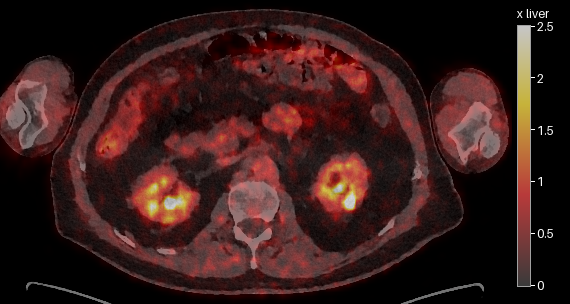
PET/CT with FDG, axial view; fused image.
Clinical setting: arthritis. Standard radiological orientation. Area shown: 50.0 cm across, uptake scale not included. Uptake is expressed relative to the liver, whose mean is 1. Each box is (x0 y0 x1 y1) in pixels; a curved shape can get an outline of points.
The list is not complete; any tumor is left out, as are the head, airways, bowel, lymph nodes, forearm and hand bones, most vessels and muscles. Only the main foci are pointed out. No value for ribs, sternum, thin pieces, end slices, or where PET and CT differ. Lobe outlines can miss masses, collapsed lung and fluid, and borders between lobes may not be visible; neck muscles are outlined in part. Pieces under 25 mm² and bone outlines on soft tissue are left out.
Abdomen.
[{"structure": "left kidney", "location": "(312 153 369 210)", "uptake": "mean uptake 1.3 times the liver's"}, {"structure": "right kidney", "location": "(132 164 198 224)", "uptake": "mean uptake 1.2 times the liver's"}, {"structure": "pancreas", "location": "(199 124 238 155)", "uptake": "mean uptake 0.6 times the liver's"}, {"structure": "aorta", "location": "(252 154 277 178)", "uptake": "mean uptake 0.8 times the liver's"}, {"structure": "inferior vena cava", "location": "(216 156 234 167)"}, {"structure": "left deep back muscles", "location": "(260 237 333 276)", "uptake": "mean uptake 0.3 times the liver's"}, {"structure": "right deep back muscles", "location": "(175 240 247 275)", "uptake": "mean uptake 0.4 times the liver's"}, {"structure": "left psoas", "location": "(283 200 293 222)"}, {"structure": "right psoas", "location": "(214 199 225 222)"}, {"structure": "left humerus", "location": "(450 102 490 157)", "uptake": "mean uptake 0.2 times the liver's"}, {"structure": "right humerus", "location": "(14 79 48 147)", "uptake": "mean uptake 0.2 times the liver's"}, {"structure": "vertebra", "location": "(227 188 278 219) and outline 236,230 241,231 250,239 257,239 264,231 269,231 271,234 269,239 259,241 255,248 254,269 250,267 252,253 243,239 236,238", "uptake": "mean uptake 0.4 times the liver's"}, {"structure": "right ribs", "location": "(80 162 85 170) and (115 229 134 247) and (157 249 174 253)"}, {"structure": "left ribs", "location": "(412 163 420 179) and (378 219 393 235)"}]
Increased uptake in or close to the left kidney lies at (333 184 343 192) and (344 192 354 208); highest among them: peak over 2.5 x liver, where the scale ends. Increased uptake in or close to the right kidney lies at (149 203 156 212), (151 185 156 190) and (164 197 183 209); brightest of these: peak over 2.5 x liver, where the scale ends.